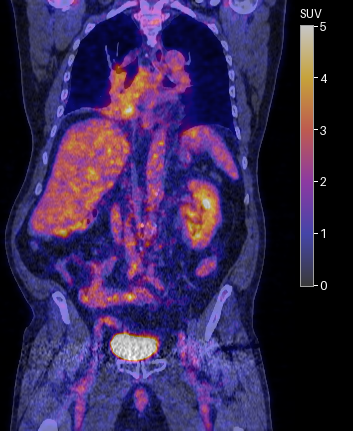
PET/CT with FDG, coronal reformat; fused image.
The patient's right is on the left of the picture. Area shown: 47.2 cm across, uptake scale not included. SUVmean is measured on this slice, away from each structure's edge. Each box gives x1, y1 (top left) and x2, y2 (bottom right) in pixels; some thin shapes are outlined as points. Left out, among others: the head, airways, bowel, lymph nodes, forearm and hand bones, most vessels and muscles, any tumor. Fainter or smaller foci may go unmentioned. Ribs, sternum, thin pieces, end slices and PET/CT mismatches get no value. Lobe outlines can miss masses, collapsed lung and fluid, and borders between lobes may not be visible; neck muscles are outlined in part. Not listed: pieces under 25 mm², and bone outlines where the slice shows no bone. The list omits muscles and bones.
The plane lies in the middle of the trunk.
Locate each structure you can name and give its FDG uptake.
The left adrenal gland is at x1=175 y1=165 x2=182 y2=168. Urinary bladder x1=110 y1=335 x2=155 y2=357: peak above SUV 5, the top of the scale. Left kidney, x1=181 y1=178 x2=221 y2=248, SUVmean 3.2. Liver at x1=27 y1=118 x2=128 y2=237. Left lower lobe at x1=178 y1=96 x2=234 y2=132. The right middle lobe is at x1=65 y1=84 x2=109 y2=111. Left upper lobe, x1=162 y1=15 x2=228 y2=102, SUVmean 0.6. The right upper lobe is at x1=68 y1=15 x2=139 y2=102, SUVmean 0.6. The pancreas is at x1=213 y1=176 x2=219 y2=179. The spleen is at x1=181 y1=126 x2=238 y2=179. Stomach: x1=178 y1=150 x2=191 y2=162. Aorta, x1=145 y1=126 x2=165 y2=237 and x1=164 y1=51 x2=184 y2=70, SUVmean 2.3. The left iliac artery is at x1=147 y1=264 x2=163 y2=288, SUVmean 2.0. Left external iliac or femoral artery at x1=178 y1=330 x2=184 y2=340. Right iliac artery at x1=126 y1=266 x2=135 y2=278. Right external iliac artery: x1=94 y1=319 x2=102 y2=329. Left external iliac or femoral vein: x1=178 y1=339 x2=184 y2=357. The left common iliac vein is at x1=136 y1=260 x2=143 y2=273. Right external iliac or femoral vein, x1=94 y1=328 x2=102 y2=351, SUVmean 1.4. Right femoral vein: x1=91 y1=356 x2=96 y2=372. Right common iliac vein: x1=127 y1=259 x2=133 y2=265. Inferior vena cava: x1=124 y1=223 x2=137 y2=258. The portal and splenic vein is at x1=202 y1=165 x2=205 y2=170. Pulmonary artery x1=172 y1=71 x2=185 y2=80 and x1=117 y1=81 x2=121 y2=85: SUVmean 2.3.
Increased uptake in or close to the left kidney lies at x1=189 y1=223 x2=191 y2=229, x1=194 y1=232 x2=199 y2=237 and x1=202 y1=195 x2=212 y2=209; highest among them: peak above SUV 5, the top of the scale.
A focus of increased uptake lies in the chest, right of the midline, at x1=123 y1=101 x2=132 y2=115; peak above SUV 5, the top of the scale. A focus of increased uptake lies at the edge of the liver, at x1=60 y1=230 x2=64 y2=233; peak SUV 4.5 in this picture. A focus of increased uptake lies in the chest, right of the midline, at x1=136 y1=77 x2=138 y2=80; peak SUV 4.2 in this picture. A focus of increased uptake lies in the chest, right of the midline, at x1=134 y1=94 x2=137 y2=96; peak SUV 4.1 in this picture. Focal uptake in the chest, right of the midline, at x1=137 y1=82 x2=142 y2=85: peak SUV 4.0 in this picture. There is a focus of increased uptake in the chest, right of the midline (peak SUV 3.9 in this picture), at x1=126 y1=94 x2=130 y2=98.